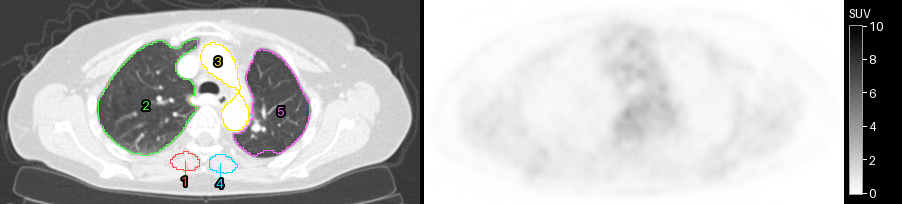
FDG PET/CT, axial view (lung window); left: CT; right: PET, darker meaning more uptake.
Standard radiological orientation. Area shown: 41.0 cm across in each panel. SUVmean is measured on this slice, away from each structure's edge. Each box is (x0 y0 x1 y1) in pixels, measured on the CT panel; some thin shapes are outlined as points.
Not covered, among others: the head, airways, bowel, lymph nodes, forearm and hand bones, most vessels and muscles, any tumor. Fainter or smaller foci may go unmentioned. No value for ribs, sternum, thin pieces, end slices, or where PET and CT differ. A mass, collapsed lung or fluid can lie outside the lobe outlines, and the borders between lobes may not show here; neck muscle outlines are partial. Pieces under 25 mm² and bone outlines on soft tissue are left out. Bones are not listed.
Thoracic level.
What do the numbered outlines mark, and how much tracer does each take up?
1: right paraspinal muscles, mean SUV 0.8
2: upper lobe of the right lung, mean SUV 0.5
3: aorta, mean SUV 1.8
4: left paraspinal muscles, mean SUV 0.9
5: upper lobe of the left lung, mean SUV 0.5
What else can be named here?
Lower lobe of the left lung: (256 151 277 156)